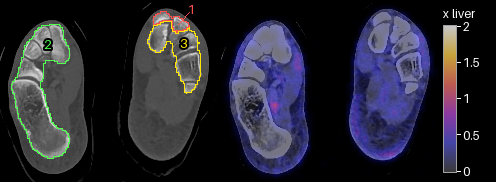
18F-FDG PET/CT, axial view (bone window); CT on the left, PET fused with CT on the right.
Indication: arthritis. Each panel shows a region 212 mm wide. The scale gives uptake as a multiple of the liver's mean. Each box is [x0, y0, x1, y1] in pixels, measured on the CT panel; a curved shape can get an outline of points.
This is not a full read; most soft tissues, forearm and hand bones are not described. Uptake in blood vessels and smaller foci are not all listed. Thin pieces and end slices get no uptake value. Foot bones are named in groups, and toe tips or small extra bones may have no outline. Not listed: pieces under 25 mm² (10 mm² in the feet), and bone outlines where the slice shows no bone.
The slice passes through the ankles or feet.
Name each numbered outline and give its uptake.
1: left metatarsal bones
2: right tarsal bones, mean uptake 0.1 times the liver's
3: left tarsal bones, mean uptake 0.1 times the liver's